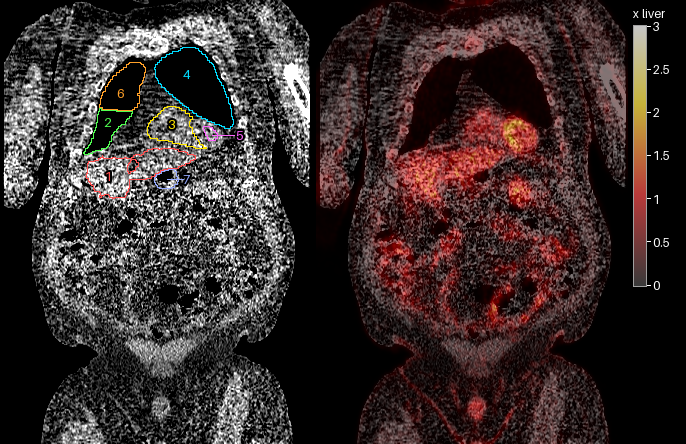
PET/CT with FDG, coronal slice; left: CT; right: fused PET/CT.
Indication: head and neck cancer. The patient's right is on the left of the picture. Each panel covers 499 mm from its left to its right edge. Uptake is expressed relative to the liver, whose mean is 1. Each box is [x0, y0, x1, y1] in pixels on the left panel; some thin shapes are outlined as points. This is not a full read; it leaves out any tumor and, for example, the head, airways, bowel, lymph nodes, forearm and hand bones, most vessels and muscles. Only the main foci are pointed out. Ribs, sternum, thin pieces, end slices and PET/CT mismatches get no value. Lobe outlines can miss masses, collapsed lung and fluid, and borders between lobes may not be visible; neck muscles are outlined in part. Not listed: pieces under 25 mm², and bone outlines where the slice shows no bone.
The plane lies in the front part of the trunk.
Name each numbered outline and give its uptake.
1: liver, mean uptake on this slice 1.0 times the whole liver's mean
2: right middle lobe, mean uptake 0.1 times the liver's
3: right ventricle, mean uptake 0.8 times the liver's
4: left upper lobe, mean uptake 0.1 times the liver's
5: left ventricle
6: right upper lobe, mean uptake 0.1 times the liver's
7: stomach, mean uptake 0.4 times the liver's
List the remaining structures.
Myocardium: [190, 117, 223, 148]; mean uptake 1.5 times the liver's
Left humerus: [283, 63, 309, 118]; mean uptake 0.2 times the liver's
Sternum: [145, 34, 168, 56]
Right ribs: [104, 63, 113, 71] and [96, 81, 103, 90] and [89, 103, 96, 112] and [84, 126, 91, 134] and [74, 149, 79, 153]
Left ribs: [194, 38, 203, 44] and [213, 56, 219, 62] and [221, 73, 228, 81] and [231, 94, 237, 105] and [239, 119, 245, 126] and [245, 142, 250, 148]